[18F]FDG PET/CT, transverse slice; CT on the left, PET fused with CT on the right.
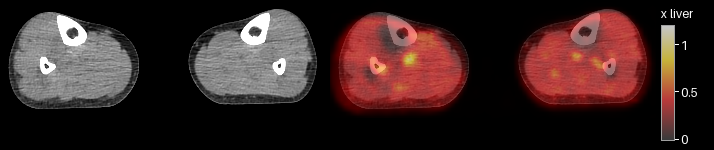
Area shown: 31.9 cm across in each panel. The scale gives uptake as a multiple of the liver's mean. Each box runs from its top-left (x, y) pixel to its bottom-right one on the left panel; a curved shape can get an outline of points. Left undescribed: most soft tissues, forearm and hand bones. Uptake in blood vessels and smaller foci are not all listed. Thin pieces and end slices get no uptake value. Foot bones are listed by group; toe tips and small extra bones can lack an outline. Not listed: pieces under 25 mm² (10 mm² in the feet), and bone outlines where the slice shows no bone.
The slice passes through the lower legs.
[{"structure": "left fibula", "location": "(272, 58) to (285, 74)"}, {"structure": "right fibula", "location": "(40, 57) to (55, 74)"}, {"structure": "left tibia", "location": "(241, 13) to (269, 45)", "uptake": "about 0.2 x liver"}, {"structure": "right tibia", "location": "(57, 15) to (86, 46)", "uptake": "about 0.2 x liver"}]